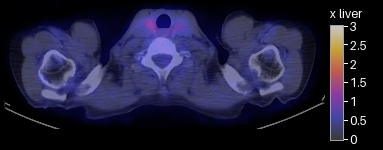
FDG PET/CT, axial view; fused image.
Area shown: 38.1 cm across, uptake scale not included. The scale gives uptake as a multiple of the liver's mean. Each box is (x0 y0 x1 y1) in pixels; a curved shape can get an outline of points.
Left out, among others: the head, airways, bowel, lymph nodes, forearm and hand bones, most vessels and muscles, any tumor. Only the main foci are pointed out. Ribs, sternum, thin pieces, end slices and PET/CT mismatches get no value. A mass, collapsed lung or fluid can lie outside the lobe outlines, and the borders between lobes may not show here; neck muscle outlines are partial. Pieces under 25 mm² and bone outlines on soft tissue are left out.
The slice passes through the thoracic inlet.
Anatomy and uptake:
- Left thyroid lobe: (172 27 176 34)
- Right thyroid lobe: (148 20 154 33)
- Left deep back muscles: (168 71 188 91); mean uptake 0.4 times the liver's
- Right deep back muscles: (135 70 155 90); mean uptake 0.3 times the liver's
- Left clavicle: (225 66 249 92)
- Right clavicle: (77 67 98 94)
- Left humerus: (250 45 283 82); mean uptake 0.2 times the liver's
- Right humerus: (39 50 74 88); mean uptake 0.3 times the liver's
- Left scapula: (260 81 281 93)
- Right scapula: (43 87 65 98)
- Vertebrae (parts of two levels): (154 38 170 44) and outline 153,43 172,44 178,53 181,50 188,51 189,56 184,56 170,69 166,78 161,79 151,67 135,57